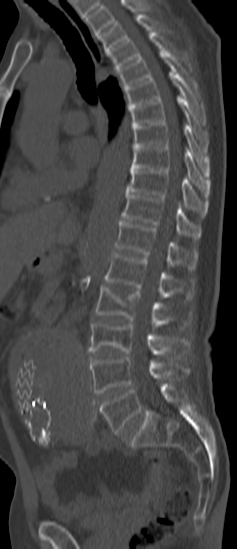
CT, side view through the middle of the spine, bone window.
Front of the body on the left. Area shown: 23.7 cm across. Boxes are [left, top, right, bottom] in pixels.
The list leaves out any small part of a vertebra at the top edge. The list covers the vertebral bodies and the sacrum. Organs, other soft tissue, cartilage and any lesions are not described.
The vertebral bodies shown are:
T1: [75, 0, 96, 13] (only partly shown)
T2: [89, 8, 112, 30]
T3: [100, 26, 123, 48]
T4: [111, 42, 136, 65]
T5: [120, 61, 146, 83]
T6: [127, 81, 158, 103]
T7: [131, 102, 165, 122]
T8: [134, 126, 168, 143]
T9: [134, 150, 169, 170]
T10: [131, 171, 168, 194]
T11: [123, 197, 163, 222]
T12: [117, 223, 155, 254]
L1: [107, 256, 145, 284]
L2: [97, 289, 137, 316]
L3: [92, 324, 132, 350]
L4: [91, 358, 130, 391]
L5: [100, 390, 139, 429]
Sacrum and coccyx: [130, 405, 216, 530]